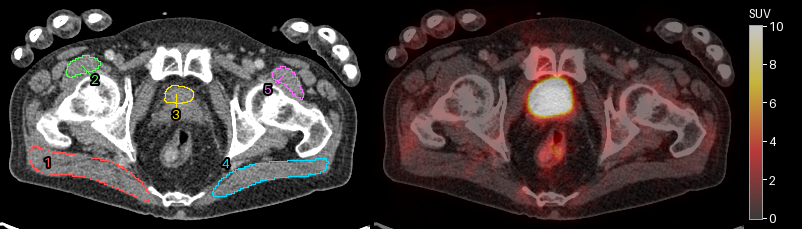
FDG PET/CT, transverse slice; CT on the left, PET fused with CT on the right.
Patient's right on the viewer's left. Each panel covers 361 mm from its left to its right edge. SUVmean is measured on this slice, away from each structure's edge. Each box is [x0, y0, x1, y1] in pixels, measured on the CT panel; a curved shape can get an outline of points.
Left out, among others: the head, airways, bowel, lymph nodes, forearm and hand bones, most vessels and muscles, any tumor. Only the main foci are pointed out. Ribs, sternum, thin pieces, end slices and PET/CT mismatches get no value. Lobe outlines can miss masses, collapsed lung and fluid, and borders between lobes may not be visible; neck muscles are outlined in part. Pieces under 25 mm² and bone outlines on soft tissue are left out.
The slice passes through the pelvis.
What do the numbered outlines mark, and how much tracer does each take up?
1: right gluteus maximus, mean SUV 0.7
2: right iliopsoas muscle, mean SUV 0.4
3: bladder, peak above the display maximum of SUV 10
4: left gluteus maximus, mean SUV 0.6
5: left iliopsoas muscle, mean SUV 0.7
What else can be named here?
Left femoral artery: [255, 58, 263, 68]
Right femoral artery: [104, 51, 114, 59]
Left femoral vein: [243, 60, 254, 70]
Right femoral vein: [115, 54, 122, 63]
Left pelvic bone around the acetabulum: [227, 97, 265, 159]; mean SUV 1.1
Left pubis: [184, 49, 211, 82]; mean SUV 1.2
Right pelvic bone around the acetabulum: [92, 78, 132, 156]; mean SUV 0.8
Right pubis: [150, 48, 182, 79]; mean SUV 2.6
Coccyx or lowest sacrum: outline 149,188 161,195 167,192 180,192 190,197 201,192 202,194 189,204 170,202 166,205 163,198 152,193
Left femur: [245, 82, 331, 156]; mean SUV 0.7
Right femur: [37, 74, 119, 145]; mean SUV 0.7
Increased uptake in or close to the bladder lies at [151, 75, 200, 118]; peak above the display maximum of SUV 10.
There is also increased uptake at [176, 143, 187, 157] (SUV up to 4.9 here), outside the named organs.